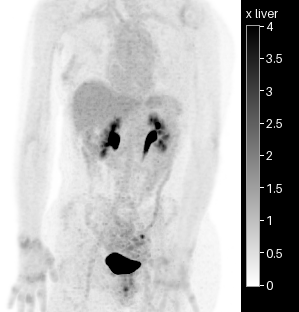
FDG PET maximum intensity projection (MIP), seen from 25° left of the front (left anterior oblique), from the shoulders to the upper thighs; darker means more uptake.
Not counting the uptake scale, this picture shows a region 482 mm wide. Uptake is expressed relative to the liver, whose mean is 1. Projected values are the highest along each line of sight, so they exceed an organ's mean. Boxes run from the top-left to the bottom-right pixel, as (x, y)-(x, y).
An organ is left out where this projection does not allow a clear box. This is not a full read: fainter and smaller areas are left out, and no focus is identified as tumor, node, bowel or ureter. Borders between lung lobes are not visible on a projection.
Heart, (108, 52)-(163, 99), up to 1.3 x liver. The liver is at (73, 75)-(156, 141), around 1.2 on the scale as projected. Left kidney (145, 106)-(180, 159): peak above the display maximum of 4 x liver. Right kidney, (96, 111)-(129, 165), peak above the display maximum of 4 x liver. The bladder is at (103, 250)-(143, 277), peak above the display maximum of 4 x liver.
Further increased uptake at (122, 285)-(129, 292) and (139, 234)-(145, 239) (brightest of these: up to 3.7 x liver) lies outside the named organs, though on this projection it may overlap them.